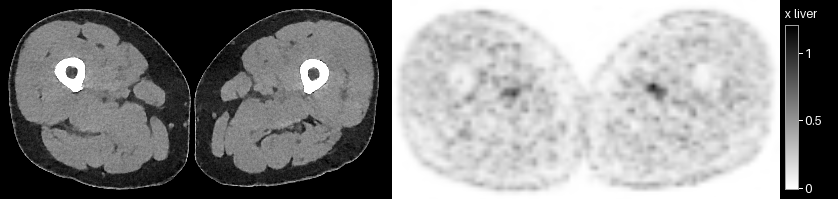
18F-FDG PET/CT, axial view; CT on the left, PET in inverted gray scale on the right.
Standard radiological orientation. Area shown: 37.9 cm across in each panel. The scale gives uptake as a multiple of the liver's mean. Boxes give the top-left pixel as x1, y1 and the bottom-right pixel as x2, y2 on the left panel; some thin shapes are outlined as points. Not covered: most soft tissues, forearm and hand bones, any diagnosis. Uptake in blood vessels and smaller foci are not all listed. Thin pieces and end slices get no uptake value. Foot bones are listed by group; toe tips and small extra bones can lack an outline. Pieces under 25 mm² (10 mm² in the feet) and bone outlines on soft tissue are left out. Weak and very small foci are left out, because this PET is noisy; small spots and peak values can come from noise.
The slice passes through the thighs.
Left femur, x1=300 y1=58 x2=329 y2=92, mean uptake 0.1 times the liver's. Right femur x1=55 y1=55 x2=85 y2=91: mean uptake 0.1 times the liver's.